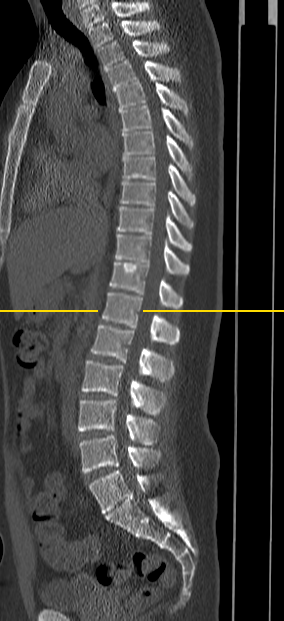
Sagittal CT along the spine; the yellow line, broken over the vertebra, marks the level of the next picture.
The line runs through the body of L1.
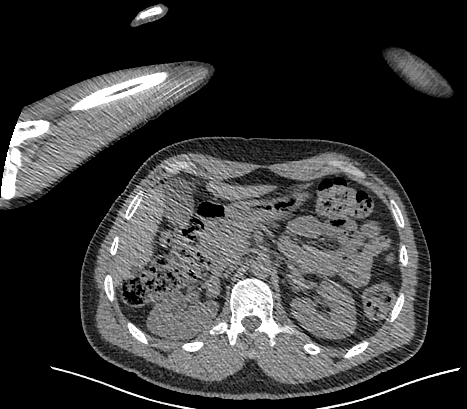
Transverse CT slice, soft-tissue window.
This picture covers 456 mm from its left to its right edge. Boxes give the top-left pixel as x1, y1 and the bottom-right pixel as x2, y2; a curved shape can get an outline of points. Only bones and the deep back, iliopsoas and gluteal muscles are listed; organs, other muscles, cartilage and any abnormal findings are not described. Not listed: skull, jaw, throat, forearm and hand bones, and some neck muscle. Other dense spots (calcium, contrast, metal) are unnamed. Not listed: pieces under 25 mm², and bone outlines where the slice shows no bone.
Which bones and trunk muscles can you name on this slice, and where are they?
[{"structure": "L1 vertebra", "location": "x1=228 y1=279 x2=290 y2=345"}, {"structure": "left 8th rib", "location": "x1=391 y1=201 x2=404 y2=226"}, {"structure": "left 9th rib", "location": "x1=400 y1=247 x2=407 y2=263"}, {"structure": "left 10th rib", "location": "x1=391 y1=295 x2=404 y2=320"}, {"structure": "left 11th rib", "location": "x1=346 y1=343 x2=367 y2=357"}, {"structure": "left 12th rib", "location": "x1=304 y1=344 x2=319 y2=354"}, {"structure": "right 8th rib", "location": "x1=126 y1=192 x2=142 y2=218"}, {"structure": "right 9th rib", "location": "x1=111 y1=238 x2=117 y2=254"}, {"structure": "right 10th rib", "location": "x1=104 y1=275 x2=113 y2=300"}, {"structure": "right 11th rib", "location": "x1=129 y1=324 x2=146 y2=343"}, {"structure": "right 12th rib", "location": "x1=183 y1=343 x2=202 y2=351"}, {"structure": "right humerus", "location": "x1=1 y1=154 x2=18 y2=198"}, {"structure": "left deep back muscles", "location": "x1=258 y1=336 x2=328 y2=380"}, {"structure": "right deep back muscles", "location": "x1=172 y1=338 x2=245 y2=377"}]